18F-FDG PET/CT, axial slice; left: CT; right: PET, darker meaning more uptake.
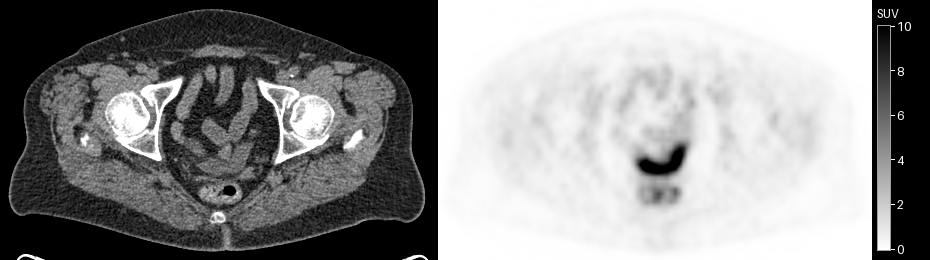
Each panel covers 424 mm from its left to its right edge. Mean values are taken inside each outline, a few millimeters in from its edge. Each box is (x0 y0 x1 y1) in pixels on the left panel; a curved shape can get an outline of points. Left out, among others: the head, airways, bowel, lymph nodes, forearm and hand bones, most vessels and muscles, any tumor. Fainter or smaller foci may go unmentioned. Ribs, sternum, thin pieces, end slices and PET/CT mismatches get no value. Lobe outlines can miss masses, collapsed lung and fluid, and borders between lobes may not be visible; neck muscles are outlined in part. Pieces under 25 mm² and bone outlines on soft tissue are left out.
Pelvic level.
Anatomy and uptake:
Urinary bladder: (243 143 249 148)
Left femoral artery: (289 65 299 76)
Right femoral artery: (136 64 146 72)
Left external iliac or femoral vein: (277 71 289 83)
Right femoral vein: (146 68 159 79)
Left gluteus maximus: (243 151 369 227); SUVmean 0.7
Right gluteus maximus: (63 153 197 229); SUVmean 0.6
Right gluteus medius: (53 104 88 150); SUVmean 1.2
Left gluteus minimus: (346 116 353 126)
Right gluteus minimus: (78 100 97 136)
Left iliopsoas: (295 67 336 92); SUVmean 0.8
Right iliopsoas: (98 65 145 87); SUVmean 0.9
Left ilium, acetabulum and superior pubic ramus: outline 257,79 294,88 299,95 286,110 286,118 291,117 294,126 303,133 326,136 323,143 275,163 280,150 280,122 272,102 261,93; SUVmean 1.5
Right ilium, acetabulum and superior pubic ramus: outline 178,77 182,77 179,92 165,104 160,114 157,128 160,159 150,158 121,144 118,133 129,133 139,127 150,107 146,99 141,101 138,96 143,96 141,90 147,85 165,84; SUVmean 1.4
Coccyx or lowest sacrum: (212 211 225 223)
Left femur: (290 94 334 138) and (346 130 363 149); SUVmean 0.6
Right femur: (104 91 149 136) and (82 136 93 149); SUVmean 0.7
On PET there is increased uptake at (197 141 250 179), in or next to the urinary bladder (peak above SUV 10, the top of the scale).
Further areas of uptake in the abdomen or pelvis: (211 184 241 203); peak SUV 6.9 in this picture.